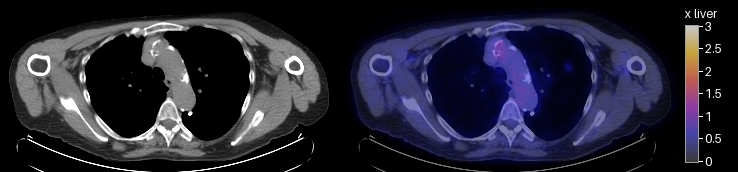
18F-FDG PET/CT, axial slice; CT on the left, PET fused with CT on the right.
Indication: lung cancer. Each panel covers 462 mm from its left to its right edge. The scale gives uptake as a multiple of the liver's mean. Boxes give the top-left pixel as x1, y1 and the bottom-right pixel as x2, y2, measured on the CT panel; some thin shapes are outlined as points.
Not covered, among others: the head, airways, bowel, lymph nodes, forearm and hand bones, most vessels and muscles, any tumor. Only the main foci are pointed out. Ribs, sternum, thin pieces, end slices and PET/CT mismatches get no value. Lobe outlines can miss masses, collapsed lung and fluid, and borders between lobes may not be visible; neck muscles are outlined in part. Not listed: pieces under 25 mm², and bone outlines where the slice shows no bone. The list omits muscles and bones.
Chest.
| Structure | Location | Uptake |
|---|---|---|
| left lower lobe | x1=182 y1=104 x2=240 y2=138 | mean uptake 0.2 times the liver's |
| left upper lobe | x1=166 y1=27 x2=249 y2=108 | mean uptake 0.2 times the liver's |
| right upper lobe | x1=85 y1=36 x2=166 y2=136 | mean uptake 0.2 times the liver's |
| aorta | x1=160 y1=46 x2=195 y2=110 | mean uptake 0.7 times the liver's |